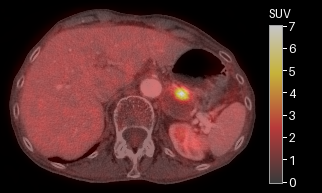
FDG PET/CT, axial slice; PET fused with CT.
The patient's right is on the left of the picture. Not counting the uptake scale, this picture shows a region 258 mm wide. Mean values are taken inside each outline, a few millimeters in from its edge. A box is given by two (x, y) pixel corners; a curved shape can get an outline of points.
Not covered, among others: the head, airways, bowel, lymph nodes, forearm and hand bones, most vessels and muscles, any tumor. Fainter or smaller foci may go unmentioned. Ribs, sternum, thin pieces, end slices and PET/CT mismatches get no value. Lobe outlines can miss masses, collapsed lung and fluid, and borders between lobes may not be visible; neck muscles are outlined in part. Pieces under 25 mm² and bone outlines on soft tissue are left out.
Abdomen.
| Structure | Location | Uptake |
|---|---|---|
| left kidney | (170, 124)-(201, 158) | SUVmean 2.3 |
| liver | (20, 25)-(190, 157) | SUVmean 1.7 |
| right lower lobe | (85, 147)-(95, 155) | - |
| spleen | (196, 102)-(244, 155) | SUVmean 1.5 |
| stomach | (168, 47)-(226, 115) | SUVmean 1.1; within 1 cm of its outline or inside it: peak above SUV 7, the top of the scale |
| aorta | (140, 79)-(161, 97) | SUVmean 1.7 |
| inferior vena cava | (94, 82)-(116, 101) | SUVmean 1.4 |
| portal and splenic vein | (197, 113)-(210, 130) | - |
| left deep back muscles | (142, 156)-(187, 178) | SUVmean 0.7 |
| right deep back muscles | (80, 156)-(127, 177) | SUVmean 0.7 |
| vertebrae (parts of two levels) | (113, 96)-(155, 157) and outline (125, 145) (133, 153) (136, 153) (144, 145) (149, 151) (147, 155) (142, 155) (136, 162) (139, 177) (128, 177) (133, 162) (127, 155) (123, 157) (120, 155) (120, 151) | SUVmean 1.1 |
| right ribs | (30, 48)-(39, 61) and (17, 78)-(22, 86) and (14, 105)-(18, 118) and (23, 139)-(32, 150) and (88, 151)-(96, 157) and (53, 162)-(64, 168) | - |
| left ribs | (219, 51)-(230, 61) and (236, 75)-(243, 83) and (245, 98)-(250, 109) and (234, 138)-(243, 149) and (165, 148)-(172, 155) and (196, 164)-(209, 169) | - |